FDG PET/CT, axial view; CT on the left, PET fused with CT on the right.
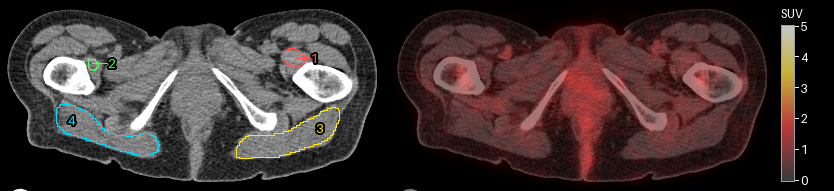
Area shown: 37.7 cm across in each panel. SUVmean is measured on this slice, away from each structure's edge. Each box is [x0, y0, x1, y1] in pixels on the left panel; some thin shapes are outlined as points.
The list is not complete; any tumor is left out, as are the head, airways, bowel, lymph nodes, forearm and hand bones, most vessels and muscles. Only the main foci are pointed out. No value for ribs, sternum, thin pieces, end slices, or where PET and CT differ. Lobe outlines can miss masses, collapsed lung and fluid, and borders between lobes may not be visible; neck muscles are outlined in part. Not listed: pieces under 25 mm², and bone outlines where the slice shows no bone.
Pelvis.
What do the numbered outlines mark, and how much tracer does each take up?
1: left iliopsoas muscle, mean SUV 0.8
2: right iliopsoas muscle
3: left gluteus maximus, mean SUV 0.5
4: right gluteus maximus, mean SUV 0.5
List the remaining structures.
Left ischiopubic ramus and ischium: outline 211,68 227,76 259,110 273,113 276,120 272,129 254,126 242,105; mean SUV 0.6
Right ischiopubic ramus and ischium: outline 173,71 176,71 175,77 156,102 149,118 139,129 133,129 131,124 134,119 142,114 162,82
Left femur: [293, 62, 352, 102]; mean SUV 0.7
Right femur: [43, 57, 93, 94]; mean SUV 0.8